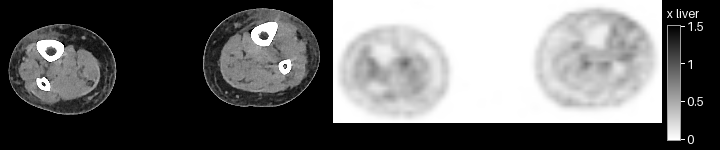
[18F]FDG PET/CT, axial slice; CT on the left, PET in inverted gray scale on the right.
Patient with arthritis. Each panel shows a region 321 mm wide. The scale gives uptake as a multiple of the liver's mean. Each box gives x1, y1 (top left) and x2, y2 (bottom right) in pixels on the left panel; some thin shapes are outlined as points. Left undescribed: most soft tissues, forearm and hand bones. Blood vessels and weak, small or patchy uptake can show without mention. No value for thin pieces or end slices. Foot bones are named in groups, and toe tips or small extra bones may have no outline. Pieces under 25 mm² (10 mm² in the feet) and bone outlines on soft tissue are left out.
Lower legs.
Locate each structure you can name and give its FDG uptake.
The left fibula is at x1=280 y1=59 x2=291 y2=73. Right fibula: x1=35 y1=77 x2=50 y2=90. The left tibia is at x1=250 y1=20 x2=279 y2=46, about 0.1 x liver. Right tibia, x1=35 y1=39 x2=63 y2=61, about 0.1 x liver.